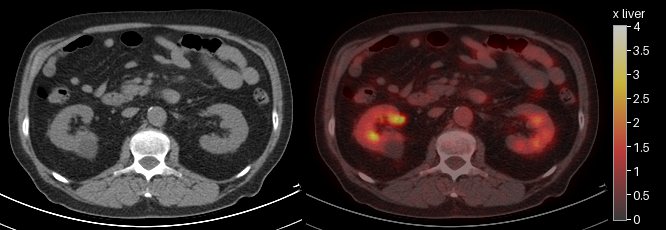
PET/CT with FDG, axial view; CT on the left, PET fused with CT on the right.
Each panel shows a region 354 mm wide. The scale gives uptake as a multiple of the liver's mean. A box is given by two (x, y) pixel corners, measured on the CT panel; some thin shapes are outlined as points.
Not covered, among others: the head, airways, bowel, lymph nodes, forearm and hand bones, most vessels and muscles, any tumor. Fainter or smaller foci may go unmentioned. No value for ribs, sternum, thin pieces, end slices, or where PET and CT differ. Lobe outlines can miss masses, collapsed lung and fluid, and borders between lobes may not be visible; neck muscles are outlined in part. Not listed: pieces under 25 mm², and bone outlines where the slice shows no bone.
Abdomen.
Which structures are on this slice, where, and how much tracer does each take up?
The left kidney is at (200, 104)-(247, 153), mean uptake 1.2 times the liver's. Right kidney (47, 104)-(97, 157): mean uptake 1.1 times the liver's. Pancreas at (122, 81)-(149, 99). Aorta, (147, 107)-(167, 126), mean uptake 0.8 times the liver's. The inferior vena cava is at (122, 107)-(137, 117). Left deep back muscles, (153, 176)-(215, 204), mean uptake 0.3 times the liver's. Right deep back muscles (80, 177)-(143, 204): mean uptake 0.3 times the liver's. The left psoas is at (170, 144)-(176, 163). The right psoas is at (121, 143)-(128, 161). Vertebra (116, 131)-(180, 179): mean uptake 0.5 times the liver's. Right ribs: (23, 118)-(27, 134) and (53, 172)-(66, 182). The left ribs are at (273, 117)-(277, 128) and (237, 166)-(249, 176).
On PET there is increased uptake at (62, 131)-(72, 140) and (83, 115)-(98, 124), in or next to the right kidney (highest among them: peak uptake 3.7 times the liver's mean).